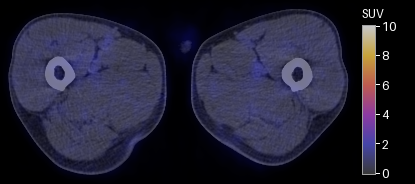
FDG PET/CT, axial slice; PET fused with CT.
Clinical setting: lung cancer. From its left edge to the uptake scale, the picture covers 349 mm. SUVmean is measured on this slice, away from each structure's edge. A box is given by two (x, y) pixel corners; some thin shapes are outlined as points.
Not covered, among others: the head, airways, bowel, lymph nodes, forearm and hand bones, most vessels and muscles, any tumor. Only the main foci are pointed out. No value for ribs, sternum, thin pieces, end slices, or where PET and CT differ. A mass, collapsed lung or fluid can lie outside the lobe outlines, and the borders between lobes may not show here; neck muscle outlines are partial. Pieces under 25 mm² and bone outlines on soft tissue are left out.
Level of the upper thighs, below the pelvic bones.
Anatomy and uptake:
Right gluteus maximus: (54, 126)-(101, 155)
Left femur: (282, 58)-(312, 90); SUVmean 0.6
Right femur: (45, 56)-(74, 90); SUVmean 0.8